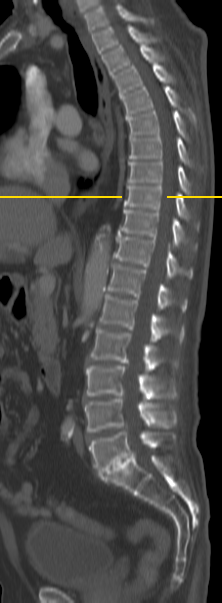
The yellow line on this side view shows where the following axial slice lies.
The line crosses the T9 vertebral body.
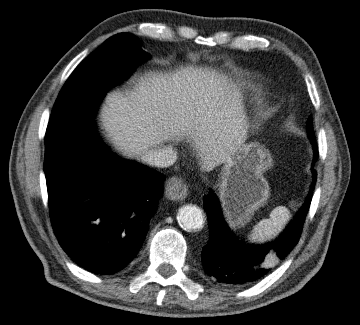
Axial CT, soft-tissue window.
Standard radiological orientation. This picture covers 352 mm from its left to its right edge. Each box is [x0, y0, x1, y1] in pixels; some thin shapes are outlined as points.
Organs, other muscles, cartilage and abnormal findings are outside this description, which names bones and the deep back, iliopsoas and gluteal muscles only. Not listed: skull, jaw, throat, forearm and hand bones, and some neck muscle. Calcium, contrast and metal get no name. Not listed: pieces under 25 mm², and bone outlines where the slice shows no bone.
Part of T8 at [158, 290, 164, 303]. T9 vertebra: [129, 230, 199, 298]. Left 6th rib at [306, 75, 319, 108]. Left 7th rib: [319, 130, 325, 158]. Left 8th rib: [309, 190, 319, 218]. Left 9th rib: outline 288,262 287,268 267,288 257,294 237,295 256,286. The right 6th rib is at [61, 52, 85, 80]. The right 7th rib is at [38, 112, 48, 138]. Right 8th rib at [40, 173, 47, 206]. Right 9th rib at [68, 264, 99, 281]. The sternum is at [196, 37, 214, 45]. Left deep back muscles at [166, 289, 217, 308]. Right deep back muscles: [114, 284, 156, 301].